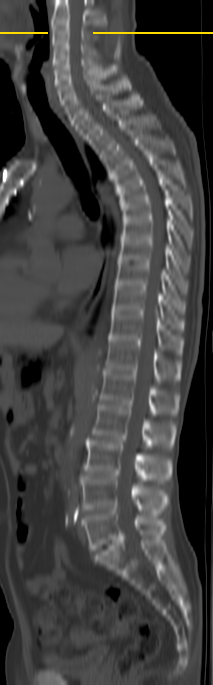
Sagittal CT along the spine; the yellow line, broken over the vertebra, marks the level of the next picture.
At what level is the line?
The slice is at C3.
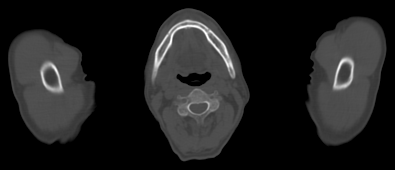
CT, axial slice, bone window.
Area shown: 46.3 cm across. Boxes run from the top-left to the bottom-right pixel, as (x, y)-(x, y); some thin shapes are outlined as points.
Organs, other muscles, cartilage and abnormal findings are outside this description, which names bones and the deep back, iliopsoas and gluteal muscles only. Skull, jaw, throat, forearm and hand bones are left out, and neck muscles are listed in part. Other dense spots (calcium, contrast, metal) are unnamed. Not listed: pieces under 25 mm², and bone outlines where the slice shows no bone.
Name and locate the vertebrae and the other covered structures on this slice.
Structures:
C3 vertebra: (176, 88)-(220, 128)
Left humerus: (333, 56)-(354, 90)
Right humerus: (40, 60)-(63, 93)